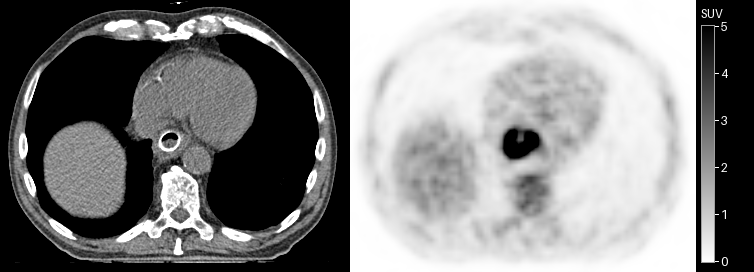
[18F]FDG PET/CT, axial view; left: CT; right: PET, darker meaning more uptake.
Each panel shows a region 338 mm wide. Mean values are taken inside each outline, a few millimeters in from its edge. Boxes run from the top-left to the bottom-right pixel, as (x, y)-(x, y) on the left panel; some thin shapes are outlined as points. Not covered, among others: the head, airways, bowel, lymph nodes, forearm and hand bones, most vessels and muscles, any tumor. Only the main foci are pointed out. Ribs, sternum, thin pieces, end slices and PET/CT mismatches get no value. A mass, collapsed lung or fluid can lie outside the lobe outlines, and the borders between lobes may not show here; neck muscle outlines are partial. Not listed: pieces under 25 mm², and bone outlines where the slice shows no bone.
Lower chest and upper abdomen.
Liver, (44, 120)-(126, 216), SUVmean 1.8. Left lower lobe, (207, 86)-(317, 230), SUVmean 0.3, well below the liver. Right lower lobe, outline (47, 85) (66, 86) (83, 93) (98, 105) (128, 117) (126, 124) (120, 126) (126, 141) (122, 141) (104, 119) (95, 116) (65, 122) (47, 137) (40, 154) (40, 181) (49, 199) (68, 216) (81, 220) (108, 220) (120, 213) (129, 196) (130, 145) (151, 140) (151, 201) (129, 229) (98, 238) (82, 236) (53, 218) (39, 202) (35, 180) (27, 165) (25, 126) (36, 88), SUVmean 0.5, well below the liver. The right middle lobe is at (36, 37)-(168, 116), SUVmean 0.2, well below the liver. Left upper lobe, (219, 34)-(306, 116), SUVmean 0.2, well below the liver. The myocardium is at outline (229, 65) (246, 66) (254, 74) (258, 83) (257, 113) (248, 132) (237, 142) (216, 145) (196, 132) (189, 110) (207, 82), SUVmean 1.5, below the liver. Right atrium (132, 74)-(184, 127): SUVmean 1.1, below the liver. The left ventricle is at (196, 71)-(251, 136), SUVmean 1.3, below the liver. Right ventricle (159, 54)-(231, 112): SUVmean 1.3, below the liver. Aorta, (182, 145)-(211, 172), SUVmean 1.5, below the liver. Inferior vena cava at (135, 120)-(158, 138). Left deep back muscles, (184, 233)-(235, 252), SUVmean 0.8. Right deep back muscles, (130, 233)-(174, 250), SUVmean 0.8. Sternum: (161, 31)-(186, 40). The vertebrae (parts of two levels) are at (147, 166)-(212, 239) and (175, 239)-(181, 253), SUVmean 2.5. The right ribs are at (25, 71)-(40, 105) and (19, 133)-(26, 156) and (24, 173)-(34, 195) and (48, 219)-(74, 238) and (116, 220)-(149, 241). Left ribs at (260, 34)-(283, 53) and (313, 90)-(323, 121) and (316, 137)-(325, 158) and (307, 170)-(315, 192) and (279, 210)-(300, 230) and (224, 228)-(251, 241).
A focus of increased uptake lies in the chest, near the midline, next to the right lower lobe and the aorta, at (151, 128)-(189, 158); peak above SUV 5, the top of the scale.